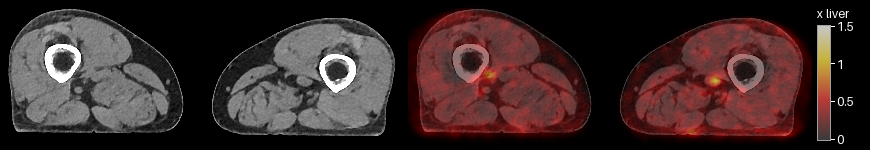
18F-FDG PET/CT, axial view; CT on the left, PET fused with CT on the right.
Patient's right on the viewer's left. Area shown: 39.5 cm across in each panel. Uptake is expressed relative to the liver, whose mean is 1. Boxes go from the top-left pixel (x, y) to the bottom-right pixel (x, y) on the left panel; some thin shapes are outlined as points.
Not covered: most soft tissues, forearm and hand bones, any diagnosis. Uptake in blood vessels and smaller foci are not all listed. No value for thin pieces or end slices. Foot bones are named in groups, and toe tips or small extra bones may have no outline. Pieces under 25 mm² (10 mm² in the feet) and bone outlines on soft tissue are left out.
Thigh level.
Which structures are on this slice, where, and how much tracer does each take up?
Structures:
- Left femur: (319, 52) to (356, 91); mean uptake 0.1 times the liver's
- Right femur: (44, 43) to (80, 82); mean uptake 0.1 times the liver's